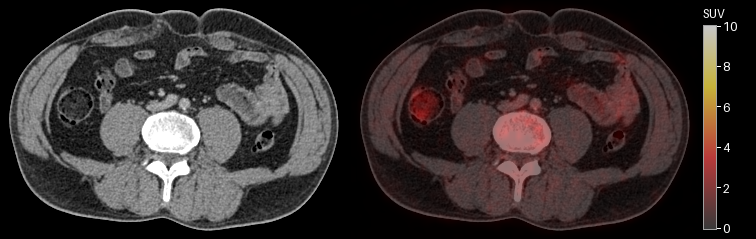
[18F]FDG PET/CT, axial view; CT on the left, PET fused with CT on the right.
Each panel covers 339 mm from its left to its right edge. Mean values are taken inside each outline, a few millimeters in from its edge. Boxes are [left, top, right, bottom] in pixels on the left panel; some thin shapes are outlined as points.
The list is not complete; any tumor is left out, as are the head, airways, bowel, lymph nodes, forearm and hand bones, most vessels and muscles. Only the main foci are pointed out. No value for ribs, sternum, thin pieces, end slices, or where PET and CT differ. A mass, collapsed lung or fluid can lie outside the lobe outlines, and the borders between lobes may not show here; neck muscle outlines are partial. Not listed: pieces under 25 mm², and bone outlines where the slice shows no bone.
Abdomen.
The left common iliac artery is at [179, 98, 189, 110]. Right common iliac artery at [165, 94, 177, 105]. The left deep back muscles are at [175, 171, 238, 217], SUVmean about 0.6. The right deep back muscles are at [98, 168, 160, 211], SUVmean about 0.6. The left psoas is at [199, 108, 238, 160], SUVmean about 0.6. Right psoas [102, 103, 143, 153]: SUVmean about 0.6. Vertebra [142, 112, 200, 153] and outline 155,161 163,164 167,171 182,161 189,168 186,174 178,174 172,178 167,200 164,200 164,180 147,170 148,164: SUVmean about 2.0.